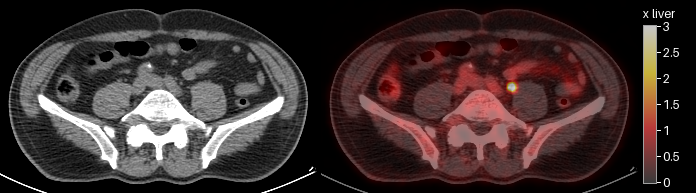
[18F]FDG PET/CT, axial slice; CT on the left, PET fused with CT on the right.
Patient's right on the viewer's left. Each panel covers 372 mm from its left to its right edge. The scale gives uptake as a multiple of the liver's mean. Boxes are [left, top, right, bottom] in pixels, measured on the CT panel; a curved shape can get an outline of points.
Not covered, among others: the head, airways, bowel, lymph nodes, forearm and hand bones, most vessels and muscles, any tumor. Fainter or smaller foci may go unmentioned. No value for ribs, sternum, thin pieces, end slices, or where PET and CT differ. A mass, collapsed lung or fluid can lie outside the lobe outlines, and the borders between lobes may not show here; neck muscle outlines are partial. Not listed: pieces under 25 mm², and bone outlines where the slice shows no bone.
Lower abdomen, at the iliac crests.
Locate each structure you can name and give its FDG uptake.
Outlined structures:
- Left common iliac artery: [164, 75, 180, 88]
- Right common iliac artery: [137, 62, 152, 76]
- Left common iliac vein: [146, 75, 175, 91]
- Right common iliac vein: [131, 76, 146, 94]
- Left deep back muscles: [166, 147, 198, 175]; mean uptake 0.3 times the liver's
- Right deep back muscles: [120, 144, 154, 174]; mean uptake 0.3 times the liver's
- Left gluteus medius: [220, 119, 268, 154]; mean uptake 0.2 times the liver's
- Right gluteus medius: [49, 116, 97, 152]; mean uptake 0.3 times the liver's
- Left psoas: [190, 82, 224, 118]; mean uptake 0.2 times the liver's
- Left iliacus: [220, 117, 233, 123]
- Right psoas: [93, 83, 130, 116]; mean uptake 0.3 times the liver's
- Right iliacus: [75, 113, 97, 121]
- Left ilium: outline 279,97 283,99 277,111 232,131 220,143 215,156 203,167 202,151 220,126 248,117; mean uptake 0.6 times the liver's
- Right ilium: outline 40,95 68,114 97,125 116,151 116,166 113,168 102,157 98,143 87,131 42,107 39,102; mean uptake 0.7 times the liver's
- Sacrum: [131, 125, 144, 141] and [178, 127, 185, 144] and [105, 127, 113, 135]
- Vertebra: [122, 90, 203, 128] and outline 172,128 179,132 182,146 178,147 173,141 165,142 161,146 159,159 152,142 135,144 143,129 155,137 162,137; mean uptake 0.8 times the liver's
There is also increased uptake at [186, 82, 194, 90] (peak above 3 times the liver's mean, the top of the scale).